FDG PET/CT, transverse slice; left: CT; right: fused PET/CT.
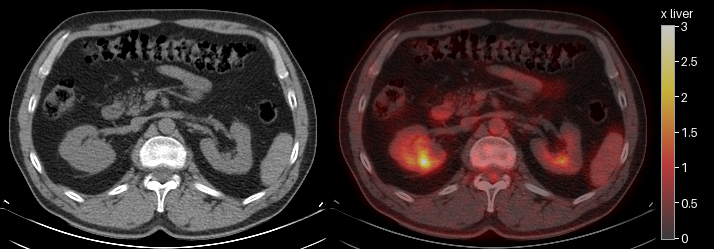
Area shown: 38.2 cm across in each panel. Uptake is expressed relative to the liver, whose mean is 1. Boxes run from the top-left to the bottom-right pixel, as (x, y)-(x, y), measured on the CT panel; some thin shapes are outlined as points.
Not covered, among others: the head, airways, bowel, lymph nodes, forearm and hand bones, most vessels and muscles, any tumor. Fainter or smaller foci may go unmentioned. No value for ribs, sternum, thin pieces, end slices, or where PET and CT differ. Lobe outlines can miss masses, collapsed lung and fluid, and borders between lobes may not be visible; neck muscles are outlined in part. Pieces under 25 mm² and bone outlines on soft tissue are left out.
Abdomen.
Left kidney: (199, 121)-(252, 173). Right kidney, (59, 125)-(115, 172), mean uptake 1.3 times the liver's. Pancreas, (128, 91)-(151, 114), mean uptake 0.5 times the liver's. Spleen, (261, 133)-(292, 183), mean uptake 0.6 times the liver's. Aorta (158, 118)-(174, 133): mean uptake 0.7 times the liver's. Inferior vena cava: (132, 116)-(145, 124). Left deep back muscles (167, 187)-(235, 226): mean uptake 0.3 times the liver's. Right deep back muscles (87, 189)-(154, 224): mean uptake 0.3 times the liver's. Vertebrae (parts of two levels) (140, 137)-(185, 167) and (143, 176)-(150, 185) and (173, 176)-(178, 183) and outline (151, 181) (161, 185) (170, 181) (176, 184) (174, 188) (170, 188) (165, 193) (161, 211) (158, 210) (157, 193) (147, 187) (147, 184): mean uptake 0.5 times the liver's. Right ribs at (29, 96)-(34, 111) and (31, 153)-(40, 172) and (109, 185)-(126, 193) and (66, 192)-(82, 201). The left ribs are at (288, 92)-(296, 108) and (291, 143)-(298, 162) and (196, 184)-(219, 195) and (243, 193)-(263, 204).
Increased uptake in or close to the right kidney lies at (89, 155)-(98, 166); peak over 3 x liver, where the scale ends.